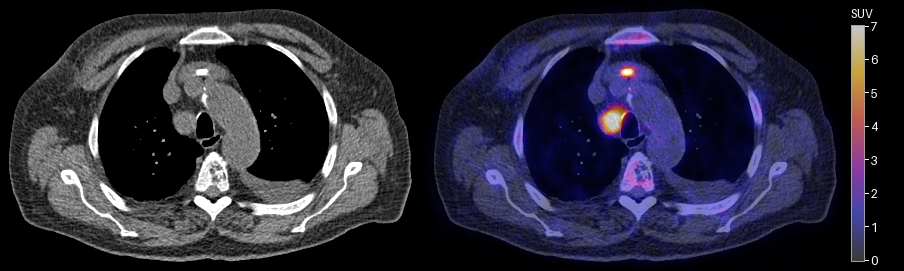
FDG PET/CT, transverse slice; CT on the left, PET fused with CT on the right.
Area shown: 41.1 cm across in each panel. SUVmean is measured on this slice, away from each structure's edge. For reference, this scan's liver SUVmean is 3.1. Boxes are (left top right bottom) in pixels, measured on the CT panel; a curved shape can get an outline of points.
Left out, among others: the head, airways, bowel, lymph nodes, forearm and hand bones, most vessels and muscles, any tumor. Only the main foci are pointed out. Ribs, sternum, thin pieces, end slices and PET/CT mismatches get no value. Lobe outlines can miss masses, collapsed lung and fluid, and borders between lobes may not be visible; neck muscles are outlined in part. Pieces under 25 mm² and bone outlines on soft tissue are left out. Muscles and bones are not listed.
Thoracic level.
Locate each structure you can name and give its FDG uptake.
Upper lobe of the left lung (219 46 327 182): mean SUV 0.4, well below the liver. Upper lobe of the right lung (99 49 202 201): mean SUV 0.4, well below the liver. Aorta, (203 83 259 168), mean SUV 1.2, well below the liver.
A focus of increased uptake lies in the chest, right of the midline, at (177 108 200 132); peak above the display maximum of SUV 7. A focus of increased uptake lies in the chest, near the midline, at (196 67 208 76); peak above the display maximum of SUV 7.